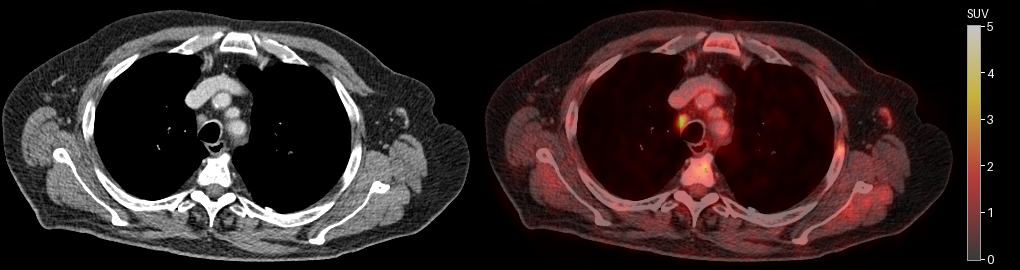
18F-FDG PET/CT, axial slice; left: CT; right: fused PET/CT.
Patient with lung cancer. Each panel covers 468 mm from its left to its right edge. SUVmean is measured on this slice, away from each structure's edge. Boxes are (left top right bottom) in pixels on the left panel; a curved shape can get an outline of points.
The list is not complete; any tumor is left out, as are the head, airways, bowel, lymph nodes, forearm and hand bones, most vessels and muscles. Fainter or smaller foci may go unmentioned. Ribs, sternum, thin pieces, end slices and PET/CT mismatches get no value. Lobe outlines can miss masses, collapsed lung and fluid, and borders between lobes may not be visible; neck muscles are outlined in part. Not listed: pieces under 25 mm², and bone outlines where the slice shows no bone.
The slice passes through the chest.
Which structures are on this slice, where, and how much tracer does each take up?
Outlined structures:
- Left lower lobe: (244 181 311 212)
- Left upper lobe: (234 65 350 201); SUVmean 0.3
- Right upper lobe: (95 54 207 200); SUVmean 0.3
- Left deep back muscles: (218 210 251 232); SUVmean 0.5
- Right deep back muscles: (175 207 207 229); SUVmean 0.7
- Left scapula: outline 376,181 388,185 388,189 382,193 372,193 357,212 330,228 324,235 322,243 310,241 322,230 338,223 357,209
- Right scapula: outline 58,148 68,154 77,175 88,189 111,208 125,222 124,224 114,224 111,213 84,188 71,167 54,157 53,153
- Sternum: (219 33 256 55)
- Vertebrae (parts of two levels): (200 160 230 186) and (194 191 207 197) and (220 193 230 198) and outline 194,195 208,198 212,202 231,195 234,196 234,199 216,211 211,224 208,210 and (178 201 193 210) and (231 205 245 215); SUVmean 2.0
- Right ribs: (169 44 187 53) and (103 56 136 83) and (83 102 94 138) and outline 97,170 118,190 140,201 160,201 193,189 173,209 132,209 106,189
- Left ribs: (284 50 307 64) and outline 335,79 344,88 356,107 357,121 349,118 345,104 338,93 and outline 355,147 360,148 359,163 353,177 347,186 341,190 345,184 345,171 and outline 239,197 263,210 270,208 278,215 296,215 326,204 331,206 307,223 280,226 249,215
A focus of increased uptake lies in the chest, right of the midline, next to the right upper lobe, at (195 116 201 127); peak SUV 4.1 in this picture.